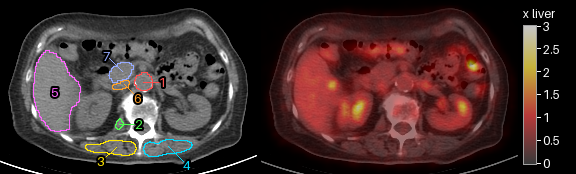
PET/CT with FDG, transverse slice; left: CT; right: fused PET/CT.
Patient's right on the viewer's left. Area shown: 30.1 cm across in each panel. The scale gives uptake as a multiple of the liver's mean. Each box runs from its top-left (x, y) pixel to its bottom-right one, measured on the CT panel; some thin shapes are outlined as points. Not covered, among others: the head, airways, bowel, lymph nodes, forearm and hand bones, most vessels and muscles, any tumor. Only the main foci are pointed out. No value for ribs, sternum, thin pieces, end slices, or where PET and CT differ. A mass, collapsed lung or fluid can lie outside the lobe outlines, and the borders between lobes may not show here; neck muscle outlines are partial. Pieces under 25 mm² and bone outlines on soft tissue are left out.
Abdominal level.
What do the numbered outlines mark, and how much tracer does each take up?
1: aorta, mean uptake 0.8 times the liver's
2: right psoas
3: right deep back muscles, mean uptake 0.3 times the liver's
4: left deep back muscles, mean uptake 0.3 times the liver's
5: liver, mean uptake on this slice 1.0 times the whole liver's mean
6: inferior vena cava
7: pancreas, mean uptake 0.7 times the liver's
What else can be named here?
Gallbladder: (49, 47) to (56, 51)
Left kidney: (164, 94) to (211, 130); mean uptake 1.1 times the liver's
Right kidney: (76, 91) to (111, 128); mean uptake 1.4 times the liver's
Vertebra: outline (141, 97) (155, 102) (157, 114) (152, 128) (156, 134) (162, 136) (156, 139) (145, 138) (138, 154) (137, 138) (129, 134) (113, 136) (126, 133) (131, 128) (128, 108); mean uptake 0.7 times the liver's
Right ribs: (26, 71) to (31, 80) and (32, 105) to (35, 116) and (61, 134) to (71, 141)
Left ribs: (221, 52) to (227, 62) and (229, 84) to (232, 97) and (213, 121) to (220, 130)
On PET there is increased uptake at (93, 103) to (101, 112), in or next to the right kidney (peak uptake 2.6 times the liver's mean).
There is also increased uptake at (207, 61) to (214, 69) (peak uptake 2.9 times the liver's mean), outside the named organs.